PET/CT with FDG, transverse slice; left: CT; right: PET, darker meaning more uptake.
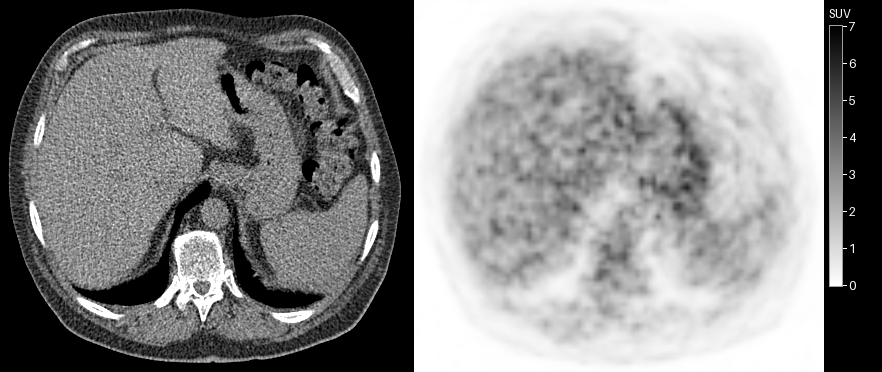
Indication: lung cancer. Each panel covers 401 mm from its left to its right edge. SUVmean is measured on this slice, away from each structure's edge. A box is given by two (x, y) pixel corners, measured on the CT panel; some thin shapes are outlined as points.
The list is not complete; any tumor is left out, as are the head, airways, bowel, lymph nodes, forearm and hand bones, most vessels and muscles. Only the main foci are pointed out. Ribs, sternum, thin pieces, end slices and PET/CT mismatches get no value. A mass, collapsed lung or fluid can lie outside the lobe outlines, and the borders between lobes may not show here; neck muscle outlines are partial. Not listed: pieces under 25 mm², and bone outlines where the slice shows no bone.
Lower chest and upper abdomen.
Liver, (36, 38)-(234, 288), SUVmean about 2.6. Left lower lobe, outline (235, 229) (235, 242) (242, 249) (243, 259) (266, 289) (314, 295) (317, 299) (303, 305) (279, 306) (270, 305) (247, 293) (236, 273) (235, 252) (233, 251), SUVmean about 0.4. Right lower lobe outline (166, 250) (168, 276) (162, 293) (154, 299) (138, 303) (101, 302) (79, 291) (101, 292) (142, 280) (161, 262) and outline (203, 186) (208, 186) (208, 194) (182, 213) (172, 237) (178, 210) (196, 190): SUVmean about 0.5. Spleen, (261, 175)-(368, 291), SUVmean about 2.2. The stomach is at (218, 70)-(300, 219), SUVmean about 3.3; in or next to it: peak SUV 6.1 in this picture. Aorta (201, 197)-(229, 228): SUVmean about 2.3. The inferior vena cava is at (161, 172)-(189, 192), SUVmean about 3.1. Left deep back muscles, (209, 303)-(272, 337), SUVmean about 1.0. Right deep back muscles, (132, 307)-(197, 339), SUVmean about 1.4. Vertebrae (parts of two levels), (173, 232)-(223, 308) and (195, 295)-(218, 320), SUVmean about 3.0. The right ribs are at (35, 115)-(45, 143) and (30, 201)-(41, 240) and (153, 277)-(179, 306) and (76, 297)-(120, 317). The left ribs are at (346, 87)-(357, 99) and (372, 152)-(379, 180) and (363, 220)-(377, 257) and (225, 272)-(242, 296) and (275, 310)-(312, 320).